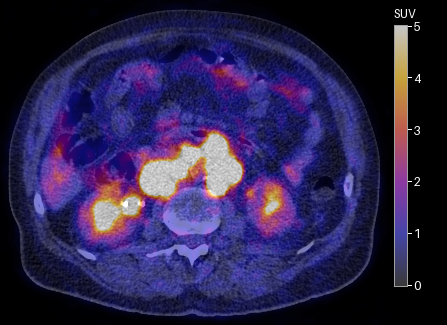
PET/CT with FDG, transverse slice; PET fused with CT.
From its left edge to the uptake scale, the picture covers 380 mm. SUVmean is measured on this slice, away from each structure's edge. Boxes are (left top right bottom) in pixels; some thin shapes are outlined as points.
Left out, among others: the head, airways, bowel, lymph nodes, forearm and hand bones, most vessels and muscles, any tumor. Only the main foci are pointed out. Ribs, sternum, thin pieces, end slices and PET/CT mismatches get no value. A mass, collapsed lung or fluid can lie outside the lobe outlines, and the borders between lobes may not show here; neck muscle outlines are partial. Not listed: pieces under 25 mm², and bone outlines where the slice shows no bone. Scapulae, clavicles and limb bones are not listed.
Abdomen.
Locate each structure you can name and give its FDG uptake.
Outlined structures:
Left kidney: (246 180 295 231); mean SUV 2.7
Right kidney: (79 184 133 242); mean SUV 4.2
Liver: (42 157 82 208); mean SUV 1.8
Pancreas: (165 128 184 136)
Aorta: (189 158 212 179)
IVC: (149 152 170 183)
Left paraspinal muscles: (197 255 278 296); mean SUV 0.8
Right paraspinal muscles: (102 260 185 294); mean SUV 0.8
Left psoas muscle: (222 203 242 239); mean SUV 1.0
Right psoas muscle: (145 206 162 239); mean SUV 0.9
Vertebrae (parts of two levels): (200 190 216 196) and (164 214 219 235) and outline 203,245 206,246 206,252 198,255 193,262 190,262 185,255 180,255 177,248 174,248 170,255 157,253 149,256 164,249 170,249 172,246 196,249
Right ribs: (34 192 42 213) and (79 249 95 259)
Left ribs: (343 174 352 196) and (297 240 313 253)
On PET there is increased uptake at (265 195 278 214), in or next to the left kidney (peak above the display maximum of SUV 5). Increased uptake in or close to the right kidney lies at (93 196 139 231); peak above the display maximum of SUV 5.
There is increased uptake at (139 133 241 197) (peak above the display maximum of SUV 5).